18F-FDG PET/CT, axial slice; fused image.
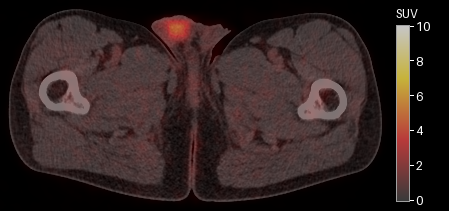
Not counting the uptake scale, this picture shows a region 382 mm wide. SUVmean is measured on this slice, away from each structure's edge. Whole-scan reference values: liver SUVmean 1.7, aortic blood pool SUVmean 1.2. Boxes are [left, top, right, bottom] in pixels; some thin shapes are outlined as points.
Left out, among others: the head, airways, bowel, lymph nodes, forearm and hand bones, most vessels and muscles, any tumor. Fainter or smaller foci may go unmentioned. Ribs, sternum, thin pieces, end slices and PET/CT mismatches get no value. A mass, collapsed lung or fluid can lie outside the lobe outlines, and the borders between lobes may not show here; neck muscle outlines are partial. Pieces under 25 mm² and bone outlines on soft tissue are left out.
Upper thighs.
| Structure | Location | Uptake |
|---|---|---|
| left gluteus maximus | [220, 128, 353, 185] | SUVmean about 0.5 |
| right gluteus maximus | [34, 118, 161, 180] | SUVmean about 0.5 |
| left femur | [298, 78, 346, 119] | SUVmean about 0.7 |
| right femur | [39, 70, 88, 114] | SUVmean about 0.7 |
Focal uptake in the region below the hip bones, near the midline, at [169, 23, 184, 34]: peak SUV 4.9 in this picture.